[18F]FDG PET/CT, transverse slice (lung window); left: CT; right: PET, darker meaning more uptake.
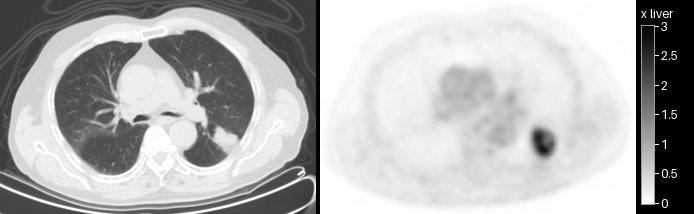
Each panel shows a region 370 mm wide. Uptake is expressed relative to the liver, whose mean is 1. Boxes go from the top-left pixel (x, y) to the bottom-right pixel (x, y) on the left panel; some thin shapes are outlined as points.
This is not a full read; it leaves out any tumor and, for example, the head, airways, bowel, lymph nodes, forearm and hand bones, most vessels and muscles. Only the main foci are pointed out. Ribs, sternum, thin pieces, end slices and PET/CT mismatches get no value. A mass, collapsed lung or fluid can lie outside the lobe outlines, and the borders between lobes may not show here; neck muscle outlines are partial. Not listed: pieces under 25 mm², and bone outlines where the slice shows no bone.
Thoracic level.
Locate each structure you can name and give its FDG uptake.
Outlined structures:
- Left lower lobe: (184, 121) to (220, 166) and (231, 130) to (243, 141); mean uptake 0.2 times the liver's
- Right lower lobe: (75, 123) to (147, 175); mean uptake 0.2 times the liver's
- Left upper lobe: (148, 30) to (254, 133); mean uptake 0.2 times the liver's
- Right upper lobe: (54, 41) to (141, 151); mean uptake 0.2 times the liver's
- Aorta: (122, 64) to (154, 95) and (170, 121) to (196, 147); mean uptake 0.8 times the liver's
- Pulmonary artery: outline (161, 72) (170, 75) (184, 99) (202, 110) (201, 118) (191, 119) (165, 102) (149, 110) (129, 111) (154, 91); mean uptake 0.8 times the liver's
- Left deep back muscles: (166, 171) to (192, 186); mean uptake 0.3 times the liver's
- Right deep back muscles: (132, 172) to (157, 188); mean uptake 0.4 times the liver's
- Left scapula: outline (277, 119) (281, 120) (283, 124) (271, 132) (261, 148) (250, 157) (244, 159) (239, 164) (236, 173) (234, 173) (233, 171) (238, 162) (242, 158) (251, 155) (260, 146) (274, 121)
- Right scapula: outline (36, 141) (44, 144) (51, 153) (58, 157) (68, 172) (83, 178) (88, 186) (77, 177) (69, 175) (53, 155) (37, 150) (34, 146)
- Sternum: (138, 26) to (166, 39)
- Vertebrae (parts of two levels): (145, 127) to (172, 154) and (163, 155) to (172, 165) and (147, 156) to (156, 165) and (149, 164) to (172, 178) and (176, 166) to (188, 173)
- Right ribs: (76, 39) to (98, 55) and (49, 87) to (53, 114) and (53, 128) to (63, 144) and outline (142, 149) (145, 160) (132, 176) (115, 182) (97, 180) (98, 176) (119, 176) (129, 171) (139, 161) and (67, 154) to (82, 171)
- Left ribs: (227, 45) to (242, 61) and (252, 81) to (258, 95) and (252, 109) to (259, 123) and (240, 134) to (251, 150) and outline (175, 151) (181, 159) (194, 167) (209, 168) (224, 162) (228, 162) (229, 165) (212, 173) (195, 173) (186, 169) (175, 159)
Focal uptake in the left lung field, in or next to the left lower lobe, at (212, 128) to (234, 156): peak uptake 2.8 times the liver's mean.